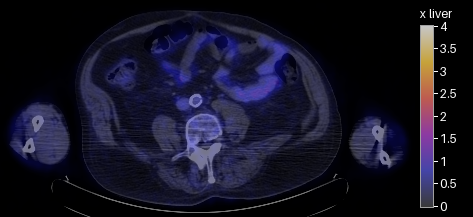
FDG PET/CT, transverse slice; fused image.
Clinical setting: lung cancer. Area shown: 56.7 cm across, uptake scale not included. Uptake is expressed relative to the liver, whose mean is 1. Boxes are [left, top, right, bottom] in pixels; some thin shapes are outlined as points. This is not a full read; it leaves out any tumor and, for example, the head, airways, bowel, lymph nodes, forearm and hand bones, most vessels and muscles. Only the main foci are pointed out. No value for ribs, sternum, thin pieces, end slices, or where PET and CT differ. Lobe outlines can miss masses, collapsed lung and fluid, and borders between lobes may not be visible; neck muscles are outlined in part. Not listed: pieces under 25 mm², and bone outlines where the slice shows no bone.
Abdomen.
The aorta is at [190, 94, 202, 105]. IVC: [176, 98, 188, 109]. Left paraspinal muscles, [215, 150, 259, 186], about 0.3 x liver. Right paraspinal muscles, [159, 164, 205, 192], about 0.3 x liver. Left psoas muscle, [215, 101, 247, 137], about 0.2 x liver. Right psoas muscle, [154, 117, 179, 149], about 0.3 x liver. Vertebrae (parts of two levels) [172, 114, 221, 182] and [196, 156, 203, 167]: about 0.5 x liver.